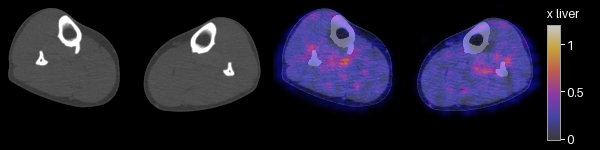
18F-FDG PET/CT, axial view (bone window); CT on the left, PET fused with CT on the right.
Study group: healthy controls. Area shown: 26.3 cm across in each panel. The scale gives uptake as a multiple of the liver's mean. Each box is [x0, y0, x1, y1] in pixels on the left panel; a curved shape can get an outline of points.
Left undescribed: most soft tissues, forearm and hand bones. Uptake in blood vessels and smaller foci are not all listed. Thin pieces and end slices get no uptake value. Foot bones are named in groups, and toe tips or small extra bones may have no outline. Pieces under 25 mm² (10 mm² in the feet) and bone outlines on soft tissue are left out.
The slice passes through the lower legs.
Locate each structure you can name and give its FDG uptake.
Anatomy and uptake:
Left fibula: [223, 62, 234, 76]
Right fibula: [36, 51, 47, 66]
Left tibia: [190, 22, 216, 54]; mean uptake 0.1 times the liver's
Right tibia: [57, 15, 81, 53]; mean uptake 0.1 times the liver's